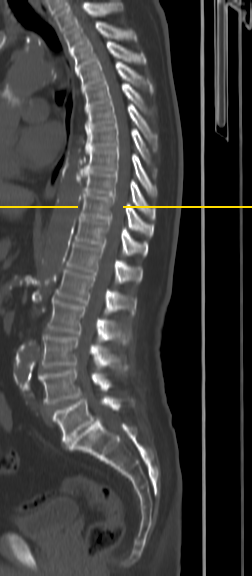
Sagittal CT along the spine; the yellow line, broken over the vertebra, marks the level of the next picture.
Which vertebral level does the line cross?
The line crosses the T10 vertebral body.
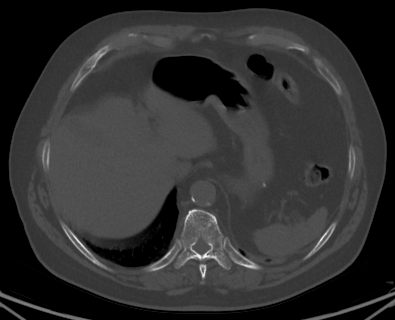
CT, axial slice, bone window.
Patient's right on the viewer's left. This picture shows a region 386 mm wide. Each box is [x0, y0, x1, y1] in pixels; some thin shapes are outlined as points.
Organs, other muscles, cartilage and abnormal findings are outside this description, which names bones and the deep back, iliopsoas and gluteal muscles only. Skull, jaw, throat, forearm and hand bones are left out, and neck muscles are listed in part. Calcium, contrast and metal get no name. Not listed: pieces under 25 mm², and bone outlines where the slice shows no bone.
| Structure | Location |
|---|---|
| part of T9 | [199, 264, 206, 276] |
| T10 vertebra | [175, 210, 230, 268] |
| left 7th rib | [318, 63, 341, 94] |
| left 8th rib | [348, 148, 354, 177] |
| left 9th rib | [304, 224, 334, 259] |
| left 10th rib | outline 225,238 237,252 260,268 247,267 232,260 222,246 |
| right 7th rib | [70, 59, 94, 91] |
| right 8th rib | [42, 140, 48, 171] |
| right 9th rib | outline 63,225 100,263 115,272 104,269 87,258 70,240 |
| right 10th rib | outline 178,240 181,243 181,248 169,263 155,270 145,269 164,257 |
| left deep back muscles | [207, 265, 257, 288] |
| right deep back muscles | [146, 264, 197, 286] |